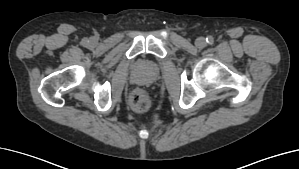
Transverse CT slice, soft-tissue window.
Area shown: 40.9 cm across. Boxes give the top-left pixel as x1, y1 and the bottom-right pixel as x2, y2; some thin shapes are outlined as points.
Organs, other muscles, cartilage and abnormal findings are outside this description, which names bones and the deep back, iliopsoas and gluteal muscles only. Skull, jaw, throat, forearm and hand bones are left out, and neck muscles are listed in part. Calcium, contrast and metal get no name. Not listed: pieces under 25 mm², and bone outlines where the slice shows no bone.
The slice passes through the pelvis.
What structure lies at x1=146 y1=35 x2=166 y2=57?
Left pubic bone.
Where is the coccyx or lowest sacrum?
At x1=139 y1=130 x2=147 y2=137.
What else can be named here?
Right femur: x1=38 y1=65 x2=85 y2=106
Left acetabulum and ischium: x1=179 y1=70 x2=204 y2=108
Right ischium: x1=92 y1=81 x2=111 y2=111
Right iliopsoas: x1=61 y1=47 x2=82 y2=60
Left pubic bone near the pubic tubercle: x1=160 y1=32 x2=166 y2=38
Left gluteus maximus: outline 254,101 258,102 257,110 244,121 220,127 172,148 160,149 157,145 162,132 179,120 211,114 220,109 246,105
Left femur: x1=193 y1=58 x2=251 y2=103
Left iliopsoas: x1=215 y1=43 x2=235 y2=66
Right pubic bone: x1=126 y1=35 x2=144 y2=58
Right gluteus maximus: x1=43 y1=107 x2=132 y2=147